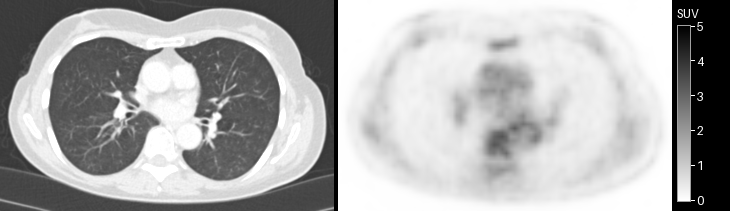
PET/CT with FDG, axial slice (lung window); left: CT; right: PET, darker meaning more uptake.
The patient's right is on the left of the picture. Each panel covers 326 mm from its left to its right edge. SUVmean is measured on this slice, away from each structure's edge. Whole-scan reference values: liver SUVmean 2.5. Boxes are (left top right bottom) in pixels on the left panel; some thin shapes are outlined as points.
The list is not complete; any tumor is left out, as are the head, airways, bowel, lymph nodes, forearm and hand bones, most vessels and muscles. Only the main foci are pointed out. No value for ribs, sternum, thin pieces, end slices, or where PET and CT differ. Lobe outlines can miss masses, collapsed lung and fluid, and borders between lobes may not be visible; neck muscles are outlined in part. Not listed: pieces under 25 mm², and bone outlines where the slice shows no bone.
Thoracic level.
| Structure | Location | Uptake |
|---|---|---|
| left lower lobe | (183 114 277 179) | SUVmean 0.5, well below the liver |
| right lower lobe | (50 111 159 175) | SUVmean 0.5, well below the liver |
| right middle lobe | (55 65 136 112) | SUVmean 0.4, well below the liver |
| left upper lobe | (175 37 279 118) | SUVmean 0.4, well below the liver |
| right upper lobe | outline 96,37 114,37 144,50 160,50 142,63 136,81 83,64 67,70 60,77 54,94 55,102 66,112 50,118 50,88 58,63 75,45 | SUVmean 0.3, well below the liver |
| left atrium | (152 99 182 116) | SUVmean 1.6, below the liver |
| aorta | (141 60 169 92) and (177 123 200 149) | SUVmean 1.9, below the liver |
| pulmonary artery | (170 63 194 87) | SUVmean 1.6, below the liver |
| left deep back muscles | (164 174 199 192) | SUVmean 0.9 |
| right deep back muscles | (124 173 156 190) | SUVmean 1.1 |
| left scapula | (272 124 299 162) | - |
| right scapula | (24 114 40 137) | - |
| sternum | (149 37 184 47) | - |
| vertebra | (146 128 174 158) and (143 164 177 179) | SUVmean 2.8 |
| right ribs | (72 36 95 44) and (49 57 60 72) and (43 90 48 109) and (49 128 65 163) | - |
| left ribs | (248 42 268 58) and (278 76 285 93) and (278 110 283 127) and (243 147 271 179) | - |